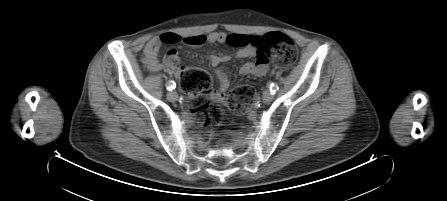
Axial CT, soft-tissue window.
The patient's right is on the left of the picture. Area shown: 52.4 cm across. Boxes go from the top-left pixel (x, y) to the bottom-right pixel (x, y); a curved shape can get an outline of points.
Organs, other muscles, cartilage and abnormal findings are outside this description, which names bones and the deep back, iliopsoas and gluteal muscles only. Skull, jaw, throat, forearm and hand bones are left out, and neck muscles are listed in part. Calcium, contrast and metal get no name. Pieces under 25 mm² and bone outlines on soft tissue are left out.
Pelvis.
[{"structure": "left iliac bone", "location": "outline (324, 44) (327, 45) (327, 51) (320, 66) (316, 87) (291, 108) (278, 143) (267, 159) (262, 161) (258, 138) (264, 125) (264, 115) (277, 99) (297, 83) (309, 61)"}, {"structure": "right iliac bone", "location": "outline (114, 41) (121, 43) (122, 51) (139, 85) (165, 104) (175, 116) (176, 130) (181, 142) (180, 158) (173, 159) (163, 147) (148, 109) (122, 89) (117, 63) (108, 49) (108, 45)"}, {"structure": "sacrum", "location": "outline (176, 118) (182, 122) (191, 153) (197, 157) (204, 157) (211, 150) (221, 149) (229, 149) (235, 155) (243, 154) (249, 147) (249, 136) (256, 132) (263, 119) (257, 136) (257, 150) (261, 160) (256, 170) (245, 169) (237, 160) (234, 164) (239, 168) (221, 180) (206, 170) (209, 164) (205, 161) (199, 170) (188, 173) (187, 167) (182, 163) (182, 142)"}, {"structure": "left gluteus maximus", "location": "outline (334, 125) (342, 125) (344, 128) (342, 136) (334, 144) (298, 157) (273, 172) (260, 172) (263, 166) (299, 138)"}, {"structure": "right gluteus maximus", "location": "outline (108, 125) (169, 159) (180, 167) (185, 176) (177, 177) (118, 151) (102, 136) (101, 128)"}, {"structure": "left gluteus medius", "location": "(290, 64) to (351, 134)"}, {"structure": "right gluteus medius", "location": "outline (93, 72) (98, 73) (111, 98) (134, 112) (150, 127) (152, 137) (142, 136) (124, 125) (108, 122) (97, 114) (90, 98) (90, 77)"}, {"structure": "left gluteus minimus", "location": "outline (328, 55) (336, 57) (338, 65) (326, 91) (295, 111) (295, 106) (319, 83) (323, 62)"}, {"structure": "right gluteus minimus", "location": "outline (106, 59) (113, 65) (118, 84) (143, 107) (144, 115) (109, 90) (104, 78)"}, {"structure": "left iliopsoas muscle", "location": "outline (310, 44) (316, 46) (315, 51) (296, 82) (284, 92) (281, 80) (298, 64) (305, 48)"}, {"structure": "right iliopsoas muscle", "location": "(132, 64) to (162, 97)"}]